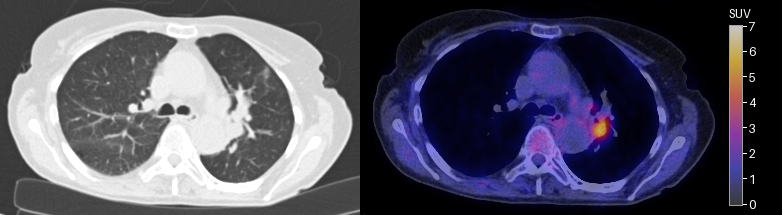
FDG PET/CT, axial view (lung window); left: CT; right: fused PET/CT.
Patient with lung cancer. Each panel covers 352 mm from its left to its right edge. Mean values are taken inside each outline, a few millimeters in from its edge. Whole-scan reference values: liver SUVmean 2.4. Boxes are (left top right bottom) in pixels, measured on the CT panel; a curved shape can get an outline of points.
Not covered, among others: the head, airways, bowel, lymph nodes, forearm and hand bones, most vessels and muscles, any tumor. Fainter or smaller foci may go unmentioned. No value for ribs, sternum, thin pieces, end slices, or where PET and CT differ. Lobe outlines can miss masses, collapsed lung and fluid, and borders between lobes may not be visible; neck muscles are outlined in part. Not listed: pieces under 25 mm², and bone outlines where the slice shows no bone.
Thoracic level.
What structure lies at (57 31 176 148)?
Right upper lobe, SUVmean 0.4, well below the liver.
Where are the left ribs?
At (277 72 292 91) and (294 108 301 123) and (285 137 296 157) and outline 193,151 207,172 222,183 238,185 259,180 259,184 247,191 210,188 190,159.
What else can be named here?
Right scapula: outline 31,119 37,121 43,138 55,151 60,162 73,175 73,178 58,164 42,138 30,128 29,121
Aorta: (165 52 205 96) and (191 117 225 153); SUVmean 1.4, below the liver
Right lower lobe: outline 165,126 153,153 138,167 115,176 88,167 71,148 71,144 141,148; SUVmean 0.6, well below the liver
Right deep back muscles: (134 175 170 193); SUVmean 1.3
Vertebrae (parts of two levels): outline 171,126 179,126 190,142 186,161 202,177 203,184 188,173 175,170 181,162 177,153 169,153 165,159 173,169 170,173 157,173 148,181 141,179 146,169 160,161 161,137 and (172 179 176 193); SUVmean 2.1
Left upper lobe: (196 34 293 182); SUVmean 0.4, well below the liver
Left scapula: outline 315,136 320,138 319,144 301,157 293,173 283,180 266,199 265,197 276,183 291,172 309,140
Left deep back muscles: (179 177 209 196); SUVmean 1.0
Sternum: (166 24 195 37)
Right ribs: (73 44 93 60) and (51 77 61 91) and (51 106 58 123) and (63 144 96 180) and (154 152 158 159)
Focal uptake in the chest, left of the midline, next to the left upper lobe and the aorta, at (228 118 245 139): peak SUV 5.9 in this picture.